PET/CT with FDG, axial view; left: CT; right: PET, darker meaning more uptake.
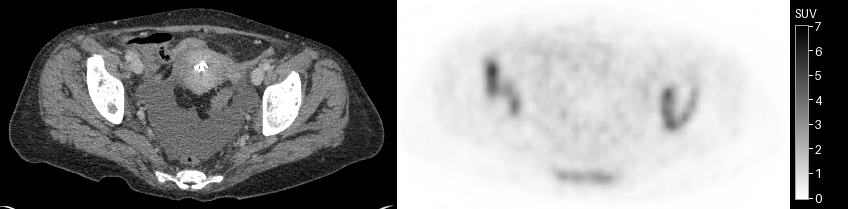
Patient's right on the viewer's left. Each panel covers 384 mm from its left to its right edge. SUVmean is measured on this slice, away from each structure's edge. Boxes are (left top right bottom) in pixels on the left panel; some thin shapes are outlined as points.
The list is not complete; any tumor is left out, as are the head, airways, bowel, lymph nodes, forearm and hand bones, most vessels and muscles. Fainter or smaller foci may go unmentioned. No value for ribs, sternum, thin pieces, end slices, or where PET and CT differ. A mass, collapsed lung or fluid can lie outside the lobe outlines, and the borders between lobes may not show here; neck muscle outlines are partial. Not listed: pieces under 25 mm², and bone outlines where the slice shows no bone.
The slice passes through the pelvis.
Urinary bladder: (177 51 192 71). Left external iliac or femoral artery: (261 62 270 70). The right external iliac artery is at (124 53 133 60). The left external iliac or femoral vein is at (251 67 263 84). Right external iliac vein: (131 59 143 73). Left gluteus maximus, outline 338,122 342,124 342,137 333,146 314,150 248,180 235,178 238,168 248,162 286,142 327,130, SUVmean about 0.5. Right gluteus maximus, outline 46,113 73,119 118,144 127,145 150,168 153,180 141,180 116,161 58,140 47,127, SUVmean about 0.6. The left gluteus medius is at (305 71 344 130), SUVmean about 0.6. Right gluteus medius (41 56 79 115): SUVmean about 0.7. The left gluteus minimus is at outline 317,70 322,73 319,100 307,120 291,129 311,86 312,73, SUVmean about 0.5. The right gluteus minimus is at outline 71,51 76,53 80,81 97,113 83,106 64,80 64,61, SUVmean about 0.6. Left iliopsoas (266 51 311 83): SUVmean about 0.9. Right iliopsoas, outline 84,39 96,42 125,62 125,77 119,80 112,77 103,59 84,49, SUVmean about 0.9. The left ilium and acetabulum are at (264 72 301 135), SUVmean about 2.3. Right ilium, (86 55 123 123), SUVmean about 2.7. The sacrum is at (155 170 221 188), SUVmean about 2.1.